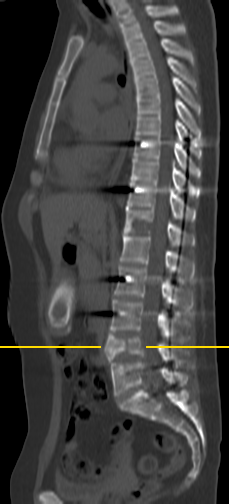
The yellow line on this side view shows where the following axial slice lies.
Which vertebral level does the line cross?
Level: L4.
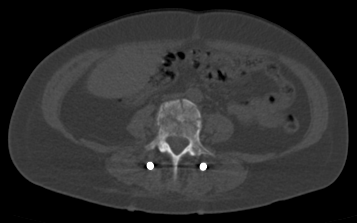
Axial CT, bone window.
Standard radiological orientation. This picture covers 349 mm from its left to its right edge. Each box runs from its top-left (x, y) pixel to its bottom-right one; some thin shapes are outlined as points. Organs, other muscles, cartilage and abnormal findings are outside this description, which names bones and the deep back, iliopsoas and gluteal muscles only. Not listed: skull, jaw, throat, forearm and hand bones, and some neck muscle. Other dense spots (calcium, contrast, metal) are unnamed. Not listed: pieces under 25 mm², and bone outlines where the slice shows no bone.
The L4 vertebra is at (146, 99) to (212, 174). The left deep back muscles are at (180, 159) to (242, 197). Right deep back muscles: (107, 153) to (169, 192). Left psoas: (206, 113) to (231, 141). The right psoas is at (129, 106) to (152, 137).